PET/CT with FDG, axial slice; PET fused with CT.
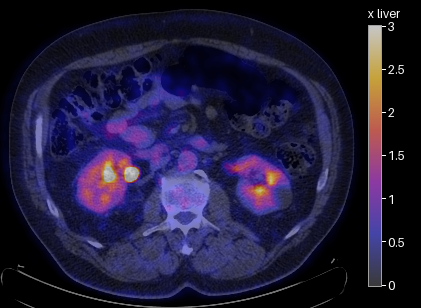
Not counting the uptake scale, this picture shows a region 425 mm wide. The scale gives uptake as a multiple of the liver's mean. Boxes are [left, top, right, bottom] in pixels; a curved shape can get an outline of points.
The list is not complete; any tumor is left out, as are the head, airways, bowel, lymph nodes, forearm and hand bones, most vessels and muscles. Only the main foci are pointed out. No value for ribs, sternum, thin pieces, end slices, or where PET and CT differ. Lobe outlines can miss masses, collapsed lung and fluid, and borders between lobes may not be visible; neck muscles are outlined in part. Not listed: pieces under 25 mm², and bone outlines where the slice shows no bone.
Abdominal level.
On this slice:
Left kidney: [236, 155, 291, 214]; mean uptake 1.1 times the liver's
Right kidney: [77, 148, 131, 211]; mean uptake 1.4 times the liver's
Aorta: [178, 151, 196, 169]; mean uptake 0.9 times the liver's
Inferior vena cava: [150, 156, 168, 169]
Left deep back muscles: [192, 232, 259, 276]; mean uptake 0.3 times the liver's
Right deep back muscles: [107, 234, 180, 278]; mean uptake 0.3 times the liver's
Left psoas: [208, 186, 227, 219]; mean uptake 0.3 times the liver's
Right psoas: [145, 193, 160, 221]; mean uptake 0.3 times the liver's
Vertebrae (parts of two levels): [143, 180, 216, 235] and [182, 246, 191, 253]; mean uptake 0.7 times the liver's
Right ribs: [47, 200, 57, 216] and [89, 242, 101, 247]
Left ribs: [318, 176, 325, 189] and [286, 230, 295, 237]
Increased uptake in or close to the left kidney lies at [254, 186, 265, 195] and [268, 172, 275, 184]; brightest of these: peak uptake 2.7 times the liver's mean. Increased uptake in or close to the right kidney lies at [102, 161, 116, 183] and [124, 167, 139, 181]; brightest of these: peak above 3 times the liver's mean, the top of the scale.